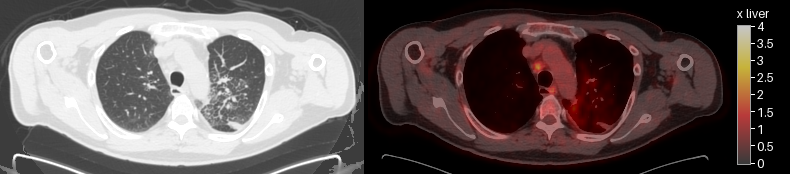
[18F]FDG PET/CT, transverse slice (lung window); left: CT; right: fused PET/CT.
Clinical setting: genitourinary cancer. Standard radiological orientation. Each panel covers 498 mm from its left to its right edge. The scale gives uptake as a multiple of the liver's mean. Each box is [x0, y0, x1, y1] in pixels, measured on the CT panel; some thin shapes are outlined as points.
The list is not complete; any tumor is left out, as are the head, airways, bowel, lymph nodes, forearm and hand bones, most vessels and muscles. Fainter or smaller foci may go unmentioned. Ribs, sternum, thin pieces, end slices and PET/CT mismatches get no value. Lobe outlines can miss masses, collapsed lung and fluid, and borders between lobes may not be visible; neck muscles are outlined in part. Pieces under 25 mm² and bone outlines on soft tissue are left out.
The slice passes through the chest.
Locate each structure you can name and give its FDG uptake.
Anatomy and uptake:
Left lower lobe: [218, 126, 231, 131]
Left upper lobe: [194, 36, 263, 126]; mean uptake 0.4 times the liver's away from the focus
Right upper lobe: [96, 32, 173, 132]; mean uptake 0.2 times the liver's
Aorta: [175, 49, 206, 93]; mean uptake 0.8 times the liver's
Left deep back muscles: [184, 130, 206, 146]; mean uptake 0.6 times the liver's
Right deep back muscles: [153, 130, 178, 145]; mean uptake 0.5 times the liver's
Left humerus: [309, 54, 324, 70]; mean uptake 0.2 times the liver's
Right humerus: [37, 41, 55, 63]; mean uptake 0.3 times the liver's
Left scapula: [243, 114, 282, 140]
Right scapula: outline 66,97 72,97 75,100 84,120 99,134 106,135 105,138 93,131 81,118 74,107 68,107 66,105
Sternum: [158, 22, 206, 37]
Vertebra: [168, 97, 197, 137]; mean uptake 1.0 times the liver's
Right ribs: [116, 27, 131, 34] and [94, 46, 104, 57] and [89, 71, 94, 86] and outline 97,108 118,129 137,136 124,137 108,129 98,114
Left ribs: [239, 34, 251, 40] and [262, 46, 270, 55] and [265, 64, 272, 75] and outline 264,92 265,100 257,119 240,136 228,141 215,140 208,136 210,134 234,135 246,129 253,119
Focal uptake in the chest, right of the midline, at [166, 62, 173, 70]: peak uptake 2.3 times the liver's mean. There is a focus of increased uptake in the left upper lobe (peak uptake 1.8 times the liver's mean), at [203, 103, 208, 112]. Focal uptake in the chest, near the midline, at [181, 87, 186, 92]: peak uptake 1.7 times the liver's mean.